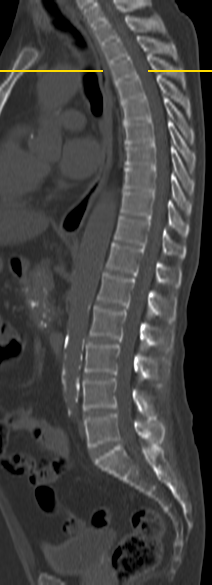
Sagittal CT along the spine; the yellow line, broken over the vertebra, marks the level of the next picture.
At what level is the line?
The line runs through the body of T4.
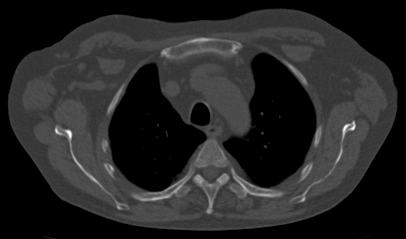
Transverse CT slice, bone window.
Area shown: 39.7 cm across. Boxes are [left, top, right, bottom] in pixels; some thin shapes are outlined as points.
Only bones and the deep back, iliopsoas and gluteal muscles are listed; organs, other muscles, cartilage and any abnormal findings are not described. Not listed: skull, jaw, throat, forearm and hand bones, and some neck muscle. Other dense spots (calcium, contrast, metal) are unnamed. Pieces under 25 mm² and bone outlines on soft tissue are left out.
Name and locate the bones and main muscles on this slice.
| Structure | Location |
|---|---|
| T4 vertebra | [195, 140, 227, 167] and outline 225,178 228,179 217,189 212,201 211,212 208,213 209,198 204,189 196,185 193,179 216,183 |
| part of T5 | [230, 185, 246, 197] and [175, 186, 189, 196] and [216, 174, 228, 180] and [194, 175, 205, 180] |
| left 2nd rib | [284, 61, 306, 85] |
| left 3rd rib | [315, 126, 320, 147] |
| left 4th rib | [298, 163, 311, 182] |
| left 5th rib | outline 229,164 234,172 247,183 258,188 282,192 282,194 259,196 247,192 233,178 |
| right 2nd rib | [107, 86, 123, 114] |
| right 3rd rib | [102, 140, 108, 153] |
| right 4th rib | [104, 163, 114, 177] |
| right 5th rib | outline 192,165 194,173 191,178 171,196 148,200 133,196 165,190 181,180 |
| sternum | [170, 37, 233, 58] |
| left scapula | outline 352,121 355,127 345,134 341,156 332,172 322,181 312,185 302,201 294,200 294,197 301,195 312,183 329,172 340,150 342,128 |
| right scapula | outline 57,125 71,131 72,151 79,163 126,207 118,208 112,197 82,171 71,155 68,140 55,132 |
| left deep back muscles | [216, 191, 248, 211] |
| right deep back muscles | [173, 189, 205, 211] |